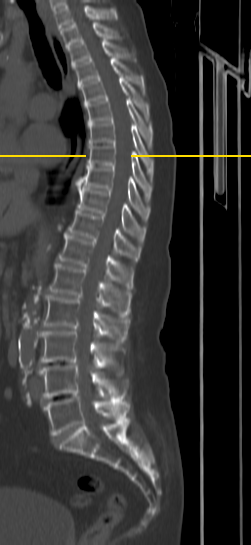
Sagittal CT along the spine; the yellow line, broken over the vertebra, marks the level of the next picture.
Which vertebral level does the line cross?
The line runs through the body of T8.
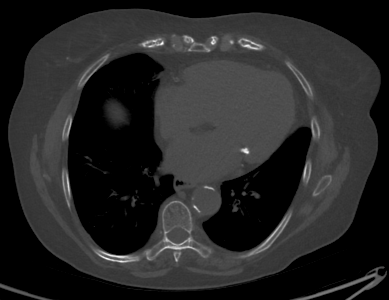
Transverse CT slice, bone window.
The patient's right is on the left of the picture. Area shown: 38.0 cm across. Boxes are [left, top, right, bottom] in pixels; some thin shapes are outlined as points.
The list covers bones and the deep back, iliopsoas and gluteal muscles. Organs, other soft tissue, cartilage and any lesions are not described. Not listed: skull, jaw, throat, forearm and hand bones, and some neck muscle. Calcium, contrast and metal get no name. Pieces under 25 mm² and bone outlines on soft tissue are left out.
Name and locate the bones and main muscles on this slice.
The part of T7 is at [173, 251, 180, 260]. T8 vertebra at outline 173,201 181,202 188,209 192,225 190,235 208,250 208,256 201,256 189,247 167,247 153,259 147,258 164,236 162,211. The left 5th rib is at [288, 64, 313, 99]. Left 6th rib: [311, 120, 319, 141]. Left 7th rib: [302, 163, 310, 185]. The left 8th rib is at outline 289,214 284,227 268,247 243,258 237,257 261,245. The right 5th rib is at [77, 55, 107, 89]. Right 6th rib: [62, 116, 70, 141]. The right 7th rib is at [62, 171, 70, 211]. The right 8th rib is at [95, 248, 150, 262]. Sternum: [186, 41, 210, 51]. The left scapula is at [313, 176, 331, 195]. Left deep back muscles at [182, 252, 218, 267]. Right deep back muscles at [144, 252, 171, 269].